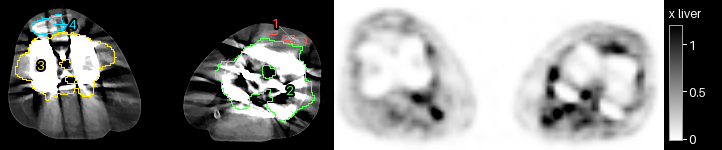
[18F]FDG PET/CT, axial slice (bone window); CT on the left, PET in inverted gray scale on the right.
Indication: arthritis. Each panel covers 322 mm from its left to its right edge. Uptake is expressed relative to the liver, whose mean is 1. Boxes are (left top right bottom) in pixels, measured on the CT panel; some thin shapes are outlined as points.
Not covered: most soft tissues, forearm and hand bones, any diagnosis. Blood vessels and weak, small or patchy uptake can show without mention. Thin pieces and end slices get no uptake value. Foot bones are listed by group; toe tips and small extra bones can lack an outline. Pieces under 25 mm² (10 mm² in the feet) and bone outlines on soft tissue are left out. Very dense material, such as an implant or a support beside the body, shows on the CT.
Level of the knees.
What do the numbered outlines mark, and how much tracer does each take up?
1: left patella
2: left femur, mean uptake 0.1 times the liver's away from the foci
3: right femur, mean uptake 0.1 times the liver's
4: right patella, mean uptake 0.3 times the liver's
There is a focus of increased uptake in the right knee region, next to the right femur (peak over 1.2 x liver, where the scale ends), at (76 93 108 120). There is a focus of increased uptake in the left knee region, next to the left femur (peak over 1.2 x liver, where the scale ends), at (208 103 258 127). A focus of increased uptake lies at the edge of the left femur, at (214 67 224 82); peak over 1.2 x liver, where the scale ends. Focal uptake at the edge of the left femur, at (246 89 263 111): peak over 1.2 x liver, where the scale ends. There is a focus of increased uptake in the left femur (peak over 1.2 x liver, where the scale ends), at (267 42 292 53). A focus of increased uptake lies in the left knee region, next to the left femur, at (213 85 220 98); peak over 1.2 x liver, where the scale ends. Blood vessels and other physiologic uptake can look like this, as can disease.